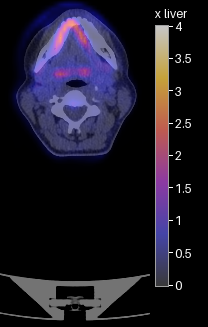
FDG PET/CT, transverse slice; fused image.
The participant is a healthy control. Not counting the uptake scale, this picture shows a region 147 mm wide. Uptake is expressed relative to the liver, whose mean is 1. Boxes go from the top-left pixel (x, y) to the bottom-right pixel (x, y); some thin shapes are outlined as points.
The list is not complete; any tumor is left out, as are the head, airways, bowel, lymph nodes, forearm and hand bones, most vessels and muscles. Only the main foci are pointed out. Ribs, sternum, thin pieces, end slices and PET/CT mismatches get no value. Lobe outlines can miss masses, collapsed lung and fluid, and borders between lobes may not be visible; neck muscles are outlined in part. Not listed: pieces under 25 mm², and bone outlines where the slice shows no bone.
Level of the middle cervical spine.
Anatomy and uptake:
Cervical vertebra: outline (71, 90) (81, 92) (87, 104) (65, 103) (61, 107) (71, 121) (81, 120) (90, 106) (95, 106) (99, 111) (85, 117) (78, 126) (79, 131) (73, 128) (68, 132) (70, 124) (54, 114) (51, 109) (54, 103) (50, 100) (55, 95) (58, 97) (56, 102) (61, 103); mean uptake 0.7 times the liver's
Focal uptake at the level of the middle of the neck, over 4 cm in front of the spine, near the midline, at (54, 19) to (88, 51): peak uptake 2.6 times the liver's mean. There is a focus of increased uptake at the level of the middle of the neck, right of the midline, in front of the spine (peak uptake 2.1 times the liver's mean), at (54, 70) to (68, 76). A focus of increased uptake lies at the level of the middle of the neck, near the midline, in front of the spine, at (78, 68) to (89, 75); peak uptake 1.9 times the liver's mean.